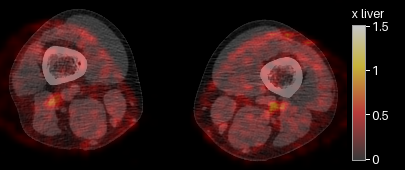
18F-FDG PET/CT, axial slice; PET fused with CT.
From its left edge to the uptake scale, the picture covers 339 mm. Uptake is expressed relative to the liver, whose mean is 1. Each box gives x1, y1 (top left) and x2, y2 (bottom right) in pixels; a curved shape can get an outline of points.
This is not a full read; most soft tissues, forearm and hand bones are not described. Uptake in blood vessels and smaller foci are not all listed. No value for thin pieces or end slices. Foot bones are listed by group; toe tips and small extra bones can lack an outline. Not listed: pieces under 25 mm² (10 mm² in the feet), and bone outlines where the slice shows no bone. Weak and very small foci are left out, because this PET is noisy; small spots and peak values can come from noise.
The slice passes through the thighs.
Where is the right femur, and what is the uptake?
At x1=42 y1=46 x2=87 y2=84; mean uptake 0.2 times the liver's.
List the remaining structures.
Left femur: x1=260 y1=57 x2=301 y2=97; mean uptake 0.2 times the liver's